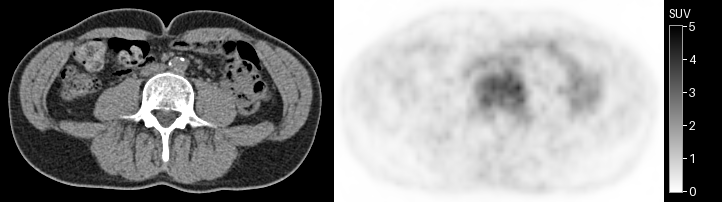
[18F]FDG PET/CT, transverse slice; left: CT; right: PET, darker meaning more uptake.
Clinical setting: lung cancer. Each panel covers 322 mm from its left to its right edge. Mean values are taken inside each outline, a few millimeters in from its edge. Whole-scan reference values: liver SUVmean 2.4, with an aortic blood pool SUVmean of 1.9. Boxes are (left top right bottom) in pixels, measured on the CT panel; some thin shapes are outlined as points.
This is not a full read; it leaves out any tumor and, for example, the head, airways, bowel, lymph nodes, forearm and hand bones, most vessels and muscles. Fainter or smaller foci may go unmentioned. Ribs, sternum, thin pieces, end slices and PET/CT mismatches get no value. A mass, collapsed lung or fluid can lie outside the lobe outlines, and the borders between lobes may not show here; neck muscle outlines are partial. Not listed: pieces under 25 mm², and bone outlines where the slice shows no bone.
The slice passes through the abdomen.
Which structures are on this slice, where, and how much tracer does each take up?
Anatomy and uptake:
- Aorta: (171 57 186 70)
- Left deep back muscles: (171 131 235 179); SUVmean about 0.6
- Right deep back muscles: (93 128 159 178); SUVmean about 0.6
- Left psoas: (196 80 233 124); SUVmean about 0.7
- Right psoas: (96 79 139 118); SUVmean about 0.7
- Vertebra: outline 165,73 183,77 189,82 193,93 192,112 207,123 193,125 187,122 184,127 174,127 167,136 166,161 162,158 164,140 159,129 145,125 143,118 130,118 142,107 145,83 151,77; SUVmean about 2.9